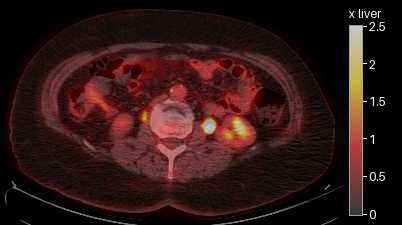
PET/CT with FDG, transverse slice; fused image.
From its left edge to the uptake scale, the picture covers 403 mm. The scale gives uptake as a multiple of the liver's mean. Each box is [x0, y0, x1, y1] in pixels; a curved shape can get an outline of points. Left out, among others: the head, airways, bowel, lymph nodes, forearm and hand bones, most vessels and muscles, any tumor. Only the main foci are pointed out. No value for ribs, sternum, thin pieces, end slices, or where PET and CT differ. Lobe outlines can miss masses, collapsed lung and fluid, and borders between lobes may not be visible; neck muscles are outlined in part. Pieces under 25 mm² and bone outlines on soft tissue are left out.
The slice passes through the abdomen.
Left kidney [216, 115, 256, 148]: about 1.2 x liver. The right kidney is at [108, 113, 134, 137]. Aorta, [169, 85, 186, 100], about 0.9 x liver. IVC: [149, 94, 167, 106]. The left paraspinal muscles are at [175, 151, 225, 180], about 0.3 x liver. The right paraspinal muscles are at [116, 151, 166, 178], about 0.3 x liver. The left psoas muscle is at [192, 123, 204, 143]. Right psoas muscle: [138, 121, 150, 143]. Vertebra at [150, 113, 191, 137] and outline 158,145 162,145 170,151 184,146 184,149 173,157 171,163 171,178 168,176 169,159 160,150. Right rib: [84, 140, 93, 149].
Increased uptake in or close to the left kidney lies at [203, 119, 215, 132] and [236, 121, 242, 132]; highest among them: peak above the display maximum of 2.5 x liver.